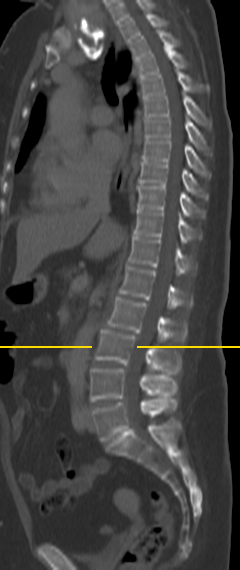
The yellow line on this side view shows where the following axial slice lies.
The slice is at L3.
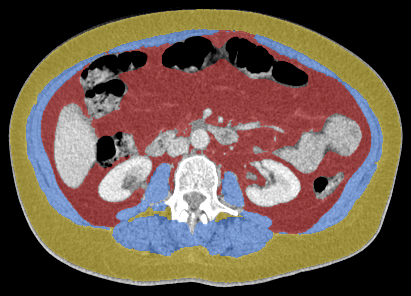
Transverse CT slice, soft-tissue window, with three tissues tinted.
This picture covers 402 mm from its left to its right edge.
Tissue areas on this L3 slice:
Yellow: subcutaneous fat, 247 cm²
Blue: skeletal muscle, 128 cm²
Red: visceral fat, 245 cm²